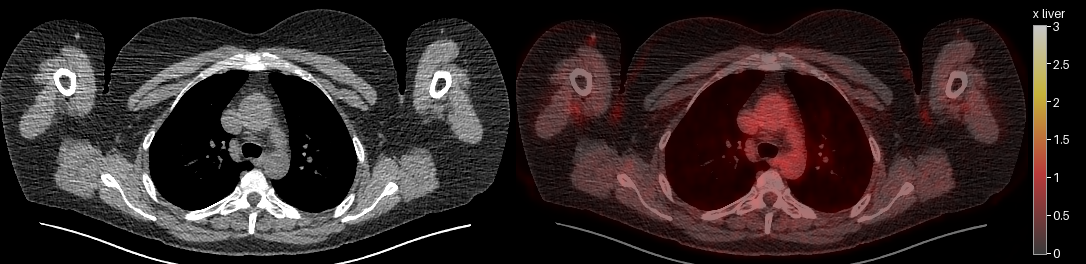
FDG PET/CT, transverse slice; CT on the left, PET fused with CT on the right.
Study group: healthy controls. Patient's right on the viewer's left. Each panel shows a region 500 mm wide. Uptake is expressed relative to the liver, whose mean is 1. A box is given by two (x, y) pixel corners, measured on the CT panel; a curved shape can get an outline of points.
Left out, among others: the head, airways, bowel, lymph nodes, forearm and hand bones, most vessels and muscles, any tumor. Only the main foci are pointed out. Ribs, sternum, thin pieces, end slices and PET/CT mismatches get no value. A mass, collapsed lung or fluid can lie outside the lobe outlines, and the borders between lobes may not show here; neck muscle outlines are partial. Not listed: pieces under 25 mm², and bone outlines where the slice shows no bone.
Thoracic level.
Left lower lobe at (275, 186)-(337, 211). Right lower lobe: (167, 196)-(214, 208). Left upper lobe (272, 77)-(355, 200): mean uptake 0.3 times the liver's. The right upper lobe is at (150, 73)-(252, 201), mean uptake 0.3 times the liver's. Aorta, (241, 95)-(272, 132) and (265, 146)-(289, 177), mean uptake 0.8 times the liver's. Pulmonary artery: (272, 128)-(285, 147). Left deep back muscles, (257, 213)-(291, 234), mean uptake 0.4 times the liver's. Right deep back muscles (214, 211)-(247, 230): mean uptake 0.4 times the liver's. Left humerus, (429, 71)-(451, 98), mean uptake 0.3 times the liver's. Right humerus, (54, 68)-(75, 95), mean uptake 0.2 times the liver's. The left scapula is at outline (389, 182) (396, 185) (396, 189) (391, 194) (383, 196) (364, 214) (354, 219) (342, 220) (345, 216) (356, 215) (368, 208). The right scapula is at outline (103, 174) (109, 174) (115, 179) (126, 199) (134, 207) (155, 218) (146, 217) (129, 206) (117, 188) (107, 186) (103, 182). The sternum is at (237, 54)-(267, 69). The vertebrae (parts of two levels) are at (241, 171)-(267, 189) and (221, 191)-(248, 214) and (258, 191)-(283, 217) and (249, 213)-(256, 234). Right ribs at (172, 78)-(199, 107) and (143, 131)-(154, 147) and (143, 175)-(156, 200) and outline (238, 187) (240, 190) (238, 196) (219, 211) (194, 220) (184, 217) (192, 211) (202, 210) (219, 202). Left ribs at (303, 74)-(320, 87) and (354, 136)-(364, 160) and (267, 189)-(301, 218) and (335, 195)-(354, 217).